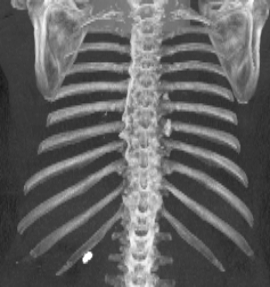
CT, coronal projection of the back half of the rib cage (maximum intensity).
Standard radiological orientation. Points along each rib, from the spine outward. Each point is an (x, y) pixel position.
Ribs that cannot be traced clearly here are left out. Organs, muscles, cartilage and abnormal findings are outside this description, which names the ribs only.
Right 1st rib: (117, 9)
Left 1st rib: (175, 8)
Right 2nd rib: (117, 18)
Left 2nd rib: (176, 17) (197, 18)
Right 3rd rib: (117, 30) (97, 28)
Left 3rd rib: (176, 31) (197, 29)
Right 4th rib: (117, 47) (96, 46)
Left 4th rib: (175, 49) (196, 46)
Right 5th rib: (115, 66) (94, 66) (73, 68)
Left 5th rib: (174, 67) (194, 65) (215, 68)
Right 6th rib: (114, 86) (94, 86) (73, 89)
Left 6th rib: (173, 86) (194, 86) (214, 89)
Right 7th rib: (114, 105) (93, 107) (72, 111)
Left 7th rib: (172, 106) (193, 107) (214, 111)
Right 8th rib: (114, 126) (93, 131) (72, 137)
Left 8th rib: (172, 126) (193, 129) (214, 135)
Right 9th rib: (114, 146) (93, 154) (72, 163)
Left 9th rib: (172, 145) (193, 149) (214, 159)
Right 10th rib: (114, 166) (93, 179) (72, 191)
Left 10th rib: (172, 166) (193, 173) (213, 185)
Right 11th rib: (113, 194) (91, 211) (70, 226)
Left 11th rib: (172, 189) (192, 204) (212, 219)
Right 12th rib: (111, 222) (89, 244) (67, 264)
Left 12th rib: (170, 218) (190, 237) (209, 255)